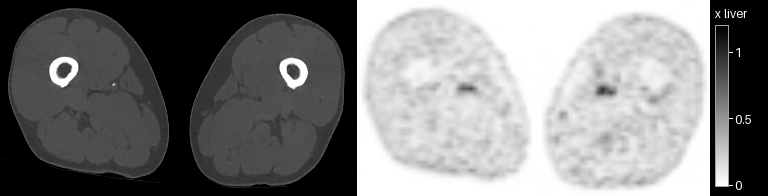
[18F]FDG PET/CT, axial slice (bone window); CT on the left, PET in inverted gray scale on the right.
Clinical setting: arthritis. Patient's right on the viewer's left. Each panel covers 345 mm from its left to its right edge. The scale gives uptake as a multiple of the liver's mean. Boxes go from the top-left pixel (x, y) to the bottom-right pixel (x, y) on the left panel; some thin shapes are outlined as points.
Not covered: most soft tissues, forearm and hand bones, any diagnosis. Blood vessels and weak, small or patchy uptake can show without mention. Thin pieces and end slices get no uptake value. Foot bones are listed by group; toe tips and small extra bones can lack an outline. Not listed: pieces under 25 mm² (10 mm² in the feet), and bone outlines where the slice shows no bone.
The slice passes through the thighs.
The left femur is at (278, 55) to (308, 87), mean uptake 0.1 times the liver's. Right femur, (48, 55) to (78, 86), mean uptake 0.1 times the liver's.